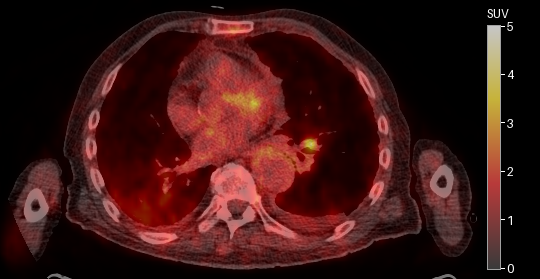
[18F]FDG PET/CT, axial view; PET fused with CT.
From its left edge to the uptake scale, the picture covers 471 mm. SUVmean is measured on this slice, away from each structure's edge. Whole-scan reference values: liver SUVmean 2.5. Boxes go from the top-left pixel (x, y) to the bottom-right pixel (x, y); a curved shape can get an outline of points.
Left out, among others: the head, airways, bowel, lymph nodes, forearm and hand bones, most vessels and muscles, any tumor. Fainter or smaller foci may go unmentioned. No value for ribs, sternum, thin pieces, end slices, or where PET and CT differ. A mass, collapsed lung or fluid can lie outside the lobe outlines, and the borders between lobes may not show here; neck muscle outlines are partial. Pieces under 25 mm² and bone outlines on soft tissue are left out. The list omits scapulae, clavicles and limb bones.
Chest.
| Structure | Location | Uptake |
|---|---|---|
| lower lobe of the left lung | (274, 128) to (377, 229) and (289, 138) to (302, 144) | mean SUV 0.7, well below the liver |
| lower lobe of the right lung | (97, 138) to (213, 229) | mean SUV 1.1, below the liver |
| middle lobe of the right lung | (97, 34) to (202, 146) | mean SUV 0.5, well below the liver |
| upper lobe of the left lung | (248, 33) to (376, 137) | mean SUV 0.5, well below the liver |
| upper lobe of the right lung | (140, 31) to (187, 52) | - |
| heart muscle | (228, 73) to (276, 112) | mean SUV 1.8, below the liver |
| left atrium | (194, 108) to (257, 157) | mean SUV 1.7, below the liver |
| right atrium | (163, 84) to (197, 132) | mean SUV 1.3, below the liver |
| left ventricle | (228, 93) to (242, 109) | - |
| right ventricle | (197, 53) to (247, 87) | mean SUV 1.3, below the liver |
| aorta | (252, 148) to (294, 190) and (197, 91) to (227, 120) | mean SUV 1.7, below the liver |
| left paraspinal muscles | (237, 225) to (288, 250) | mean SUV 1.0 |
| right paraspinal muscles | (185, 225) to (227, 249) | mean SUV 0.9 |
| sternum | (213, 20) to (253, 33) | - |
| vertebrae (parts of two levels) | (223, 164) to (256, 203) and (217, 201) to (230, 215) and (243, 207) to (254, 217) and (220, 216) to (254, 237) and (200, 219) to (214, 230) | - |
| right ribs | (101, 67) to (117, 95) and (89, 111) to (99, 129) and (86, 139) to (96, 158) and (91, 170) to (103, 192) and (199, 198) to (218, 225) and (104, 201) to (119, 221) and (141, 233) to (176, 243) | - |
| left ribs | (358, 71) to (374, 97) and (378, 116) to (387, 133) and (380, 150) to (388, 169) and (369, 182) to (382, 204) and outline (258, 197) (267, 215) (294, 233) (295, 237) (267, 228) (254, 207) and (326, 221) to (353, 241) | - |